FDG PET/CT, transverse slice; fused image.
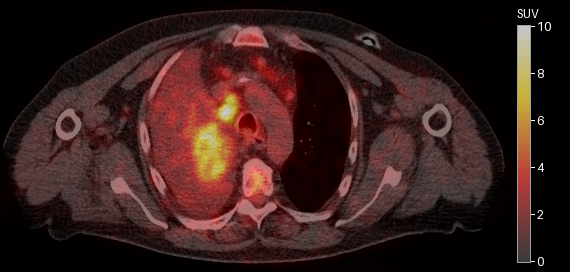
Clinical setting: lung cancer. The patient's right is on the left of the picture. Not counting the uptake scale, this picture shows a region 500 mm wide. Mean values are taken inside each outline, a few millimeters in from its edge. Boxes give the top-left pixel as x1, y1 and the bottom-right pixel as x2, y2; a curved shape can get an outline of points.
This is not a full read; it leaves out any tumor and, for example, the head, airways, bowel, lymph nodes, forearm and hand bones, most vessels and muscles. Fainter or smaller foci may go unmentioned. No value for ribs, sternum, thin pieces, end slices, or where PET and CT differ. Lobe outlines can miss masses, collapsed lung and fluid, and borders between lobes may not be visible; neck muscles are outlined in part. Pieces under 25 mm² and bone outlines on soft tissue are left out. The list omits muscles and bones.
Thoracic level.
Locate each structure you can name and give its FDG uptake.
Anatomy and uptake:
- Left lower lobe: x1=284 y1=182 x2=327 y2=210
- Left upper lobe: x1=281 y1=53 x2=350 y2=197; SUVmean about 0.6
- Aorta: x1=244 y1=84 x2=293 y2=163; SUVmean about 2.1
An area of increased uptake lies in the chest, right of the midline, covering x1=183 y1=89 x2=250 y2=187; peak over SUV 10, where the scale ends. A focus of increased uptake lies in the chest, near the midline, at x1=258 y1=61 x2=271 y2=76; peak SUV 4.3 in this picture. A focus of increased uptake lies in the chest, near the midline, at x1=253 y1=127 x2=259 y2=134; peak SUV 4.0 in this picture.